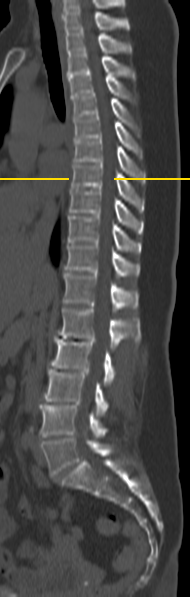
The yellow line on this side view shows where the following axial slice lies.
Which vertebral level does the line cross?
The line crosses the T8 vertebral body.
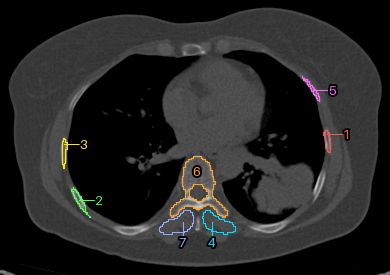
Axial CT, bone window.
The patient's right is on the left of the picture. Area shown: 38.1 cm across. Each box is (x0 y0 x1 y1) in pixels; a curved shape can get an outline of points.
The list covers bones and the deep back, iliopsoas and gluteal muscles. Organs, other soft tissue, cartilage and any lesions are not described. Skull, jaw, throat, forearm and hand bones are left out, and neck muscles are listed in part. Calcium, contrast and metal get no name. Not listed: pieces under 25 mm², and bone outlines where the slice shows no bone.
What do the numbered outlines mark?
1: left 6th rib
2: right 7th rib
3: right 6th rib
4: left deep back muscles
5: left 5th rib
6: T8 vertebra
7: right deep back muscles
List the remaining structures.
Part of T7: (196 218 199 229)
Left 7th rib: (313 172 324 201)
Left 8th rib: (248 221 287 232)
Right 5th rib: (69 85 87 109)
Right 8th rib: (114 222 155 234)
Sternum: (182 45 205 55)